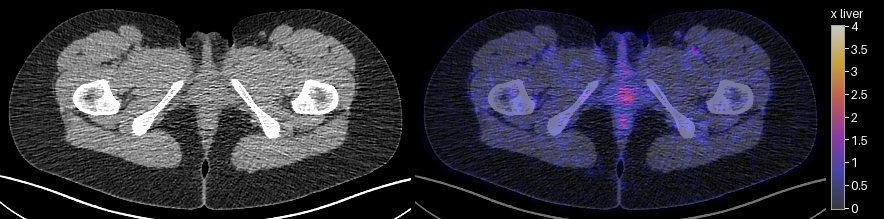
18F-FDG PET/CT, axial slice; left: CT; right: fused PET/CT.
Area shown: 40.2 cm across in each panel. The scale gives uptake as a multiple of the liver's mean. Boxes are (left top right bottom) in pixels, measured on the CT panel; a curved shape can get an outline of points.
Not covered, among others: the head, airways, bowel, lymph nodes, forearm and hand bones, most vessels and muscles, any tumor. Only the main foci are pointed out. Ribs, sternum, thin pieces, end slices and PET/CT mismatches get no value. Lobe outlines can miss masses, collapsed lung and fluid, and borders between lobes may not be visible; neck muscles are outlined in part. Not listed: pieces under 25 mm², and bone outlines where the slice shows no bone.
Pelvic level.
Anatomy and uptake:
- Left gluteus maximus: (234 119 345 170); mean uptake 0.3 times the liver's
- Right gluteus maximus: (65 116 179 166); mean uptake 0.3 times the liver's
- Left inferior pubic (ischiopubic) ramus and ischium: outline 229,79 236,79 254,104 276,120 279,124 276,138 266,135 260,120 235,92; mean uptake 0.6 times the liver's
- Right inferior pubic (ischiopubic) ramus and ischium: outline 178,80 184,80 181,89 154,116 148,129 141,135 135,135 132,132 132,120 156,107; mean uptake 0.6 times the liver's
- Left femur: (293 79 338 114); mean uptake 0.5 times the liver's
- Right femur: (73 79 118 115); mean uptake 0.5 times the liver's